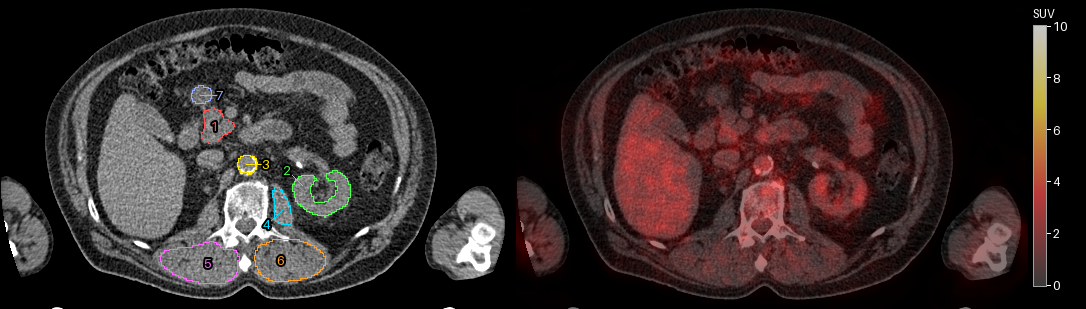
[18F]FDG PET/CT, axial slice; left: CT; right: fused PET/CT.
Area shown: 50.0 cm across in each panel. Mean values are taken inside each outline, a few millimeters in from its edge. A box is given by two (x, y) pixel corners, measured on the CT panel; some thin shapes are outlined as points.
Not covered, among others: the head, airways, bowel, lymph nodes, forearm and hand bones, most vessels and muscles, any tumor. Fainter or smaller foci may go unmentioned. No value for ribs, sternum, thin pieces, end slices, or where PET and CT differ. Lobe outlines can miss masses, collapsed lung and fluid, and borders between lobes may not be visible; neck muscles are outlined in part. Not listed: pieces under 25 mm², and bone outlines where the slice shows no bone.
The slice passes through the abdomen.
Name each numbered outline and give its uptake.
1: pancreas, SUVmean 1.7
2: left kidney, SUVmean 2.5
3: aorta, SUVmean 2.8
4: left psoas, SUVmean 0.8
5: right deep back muscles, SUVmean 1.0
6: left deep back muscles, SUVmean 1.1
7: stomach
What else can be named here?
Gallbladder: (137, 102)-(168, 137); SUVmean 1.2
Liver: (97, 95)-(185, 238); SUVmean 2.4
Inferior vena cava: (197, 149)-(223, 166); SUVmean 1.5
Right psoas: (200, 199)-(217, 229); SUVmean 0.4
Vertebrae (parts of two levels): (209, 181)-(288, 246) and (240, 256)-(250, 269); SUVmean 2.2
Right ribs: (89, 198)-(97, 220) and (134, 241)-(146, 246)
Left rib: (355, 227)-(368, 235)